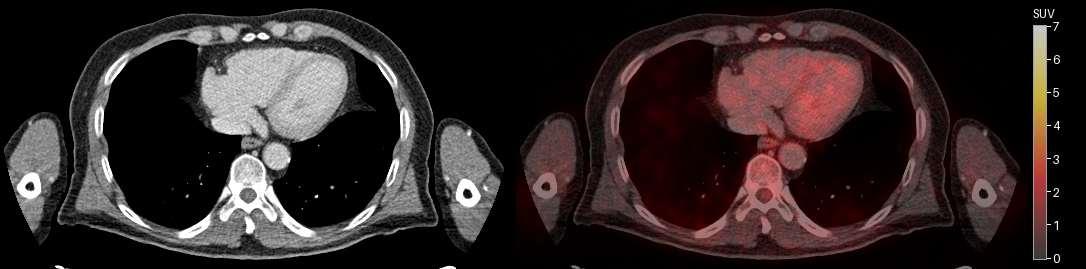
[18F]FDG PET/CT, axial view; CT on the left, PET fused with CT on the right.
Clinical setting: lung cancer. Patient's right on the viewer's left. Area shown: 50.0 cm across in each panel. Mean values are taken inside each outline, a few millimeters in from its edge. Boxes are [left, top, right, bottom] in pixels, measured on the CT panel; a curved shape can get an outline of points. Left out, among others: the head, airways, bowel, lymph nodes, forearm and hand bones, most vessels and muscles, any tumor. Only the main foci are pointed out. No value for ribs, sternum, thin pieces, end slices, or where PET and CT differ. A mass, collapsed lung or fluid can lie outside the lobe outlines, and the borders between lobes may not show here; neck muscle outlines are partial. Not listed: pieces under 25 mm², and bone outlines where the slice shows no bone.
The slice passes through the chest.
[{"structure": "left lower lobe", "location": "[274, 110, 399, 226]", "uptake": "SUVmean 0.2"}, {"structure": "right lower lobe", "location": "[103, 97, 240, 227]", "uptake": "SUVmean 0.5"}, {"structure": "right middle lobe", "location": "[104, 41, 194, 124]", "uptake": "SUVmean 0.4"}, {"structure": "left upper lobe", "location": "[357, 54, 399, 118]", "uptake": "SUVmean 0.2"}, {"structure": "myocardium", "location": "outline 317,53 333,54 347,67 350,83 344,101 328,123 316,132 305,136 286,135 275,129 269,120 269,99 292,67", "uptake": "SUVmean 1.4"}, {"structure": "right atrium", "location": "[201, 70, 256, 127]", "uptake": "SUVmean 1.1"}, {"structure": "left ventricle", "location": "[280, 61, 342, 123]", "uptake": "SUVmean 1.7"}, {"structure": "right ventricle", "location": "[226, 45, 316, 106]", "uptake": "SUVmean 1.2"}, {"structure": "aorta", "location": "[263, 142, 290, 169]", "uptake": "SUVmean 1.0"}, {"structure": "inferior vena cava", "location": "[211, 116, 250, 133]"}, {"structure": "left deep back muscles", "location": "[254, 213, 294, 244]", "uptake": "SUVmean 0.7"}, {"structure": "right deep back muscles", "location": "[204, 213, 243, 241]", "uptake": "SUVmean 0.7"}, {"structure": "left humerus", "location": "[456, 179, 479, 207]", "uptake": "SUVmean 0.3"}, {"structure": "right humerus", "location": "[17, 172, 40, 199]", "uptake": "SUVmean 0.6"}, {"structure": "vertebrae (parts of two levels)", "location": "[220, 154, 276, 220] and [246, 219, 253, 232]", "uptake": "SUVmean 1.6"}, {"structure": "right ribs", "location": "[106, 54, 126, 81] and [95, 107, 102, 133] and [101, 156, 111, 180] and [221, 188, 229, 199] and [118, 204, 146, 226] and [177, 216, 210, 237]"}, {"structure": "left ribs", "location": "[377, 57, 396, 84] and [400, 107, 408, 135] and [388, 157, 397, 184] and outline 269,186 280,207 298,224 313,231 313,235 301,235 284,223 279,209 266,195 and [345, 205, 374, 229]"}]